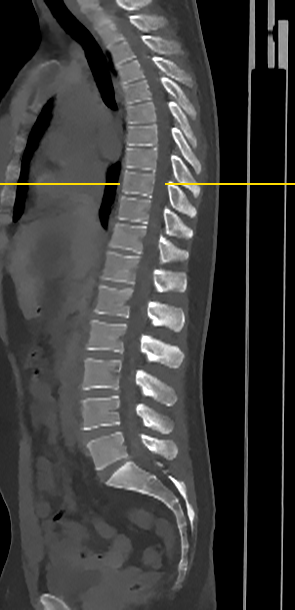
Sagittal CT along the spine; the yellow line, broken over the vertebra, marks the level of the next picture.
Level: T9.
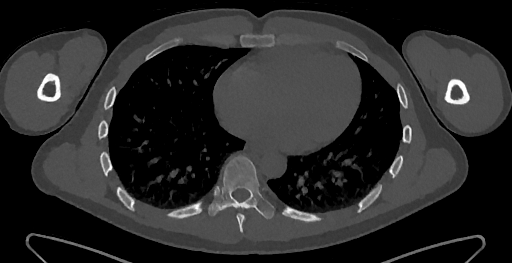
CT, axial slice, bone window.
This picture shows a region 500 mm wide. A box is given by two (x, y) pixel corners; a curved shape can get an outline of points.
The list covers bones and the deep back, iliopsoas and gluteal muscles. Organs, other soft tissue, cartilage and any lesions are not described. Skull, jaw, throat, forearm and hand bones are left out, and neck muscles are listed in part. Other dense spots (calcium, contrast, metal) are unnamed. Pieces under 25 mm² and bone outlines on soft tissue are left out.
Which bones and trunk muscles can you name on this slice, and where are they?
The part of T8 is at (236, 215)-(243, 230). T9 vertebra at (207, 156)-(274, 218). Left 4th rib at (337, 40)-(367, 61). The left 5th rib is at (397, 83)-(407, 107). The left 6th rib is at (403, 125)-(411, 142). Left 7th rib at (389, 156)-(402, 176). Left 8th rib: (358, 185)-(382, 212). Left 9th rib at (281, 207)-(322, 221). Right 4th rib at (146, 37)-(182, 59). Right 5th rib: (104, 87)-(116, 109). The right 6th rib is at (98, 120)-(106, 138). Right 7th rib: (100, 151)-(111, 175). The right 8th rib is at (117, 187)-(133, 210). The right 9th rib is at (166, 203)-(203, 218) and (213, 187)-(220, 197). Sternum at (240, 34)-(275, 46). The left humerus is at (445, 78)-(470, 103). The right humerus is at (37, 72)-(60, 101). Left deep back muscles: (244, 213)-(302, 238). The right deep back muscles are at (189, 211)-(236, 238).